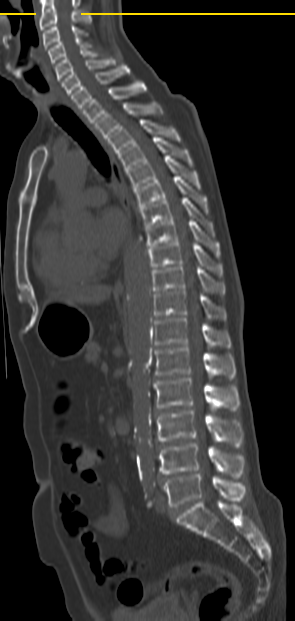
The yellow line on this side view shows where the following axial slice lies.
The line runs through the body of C2.
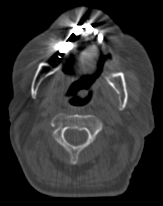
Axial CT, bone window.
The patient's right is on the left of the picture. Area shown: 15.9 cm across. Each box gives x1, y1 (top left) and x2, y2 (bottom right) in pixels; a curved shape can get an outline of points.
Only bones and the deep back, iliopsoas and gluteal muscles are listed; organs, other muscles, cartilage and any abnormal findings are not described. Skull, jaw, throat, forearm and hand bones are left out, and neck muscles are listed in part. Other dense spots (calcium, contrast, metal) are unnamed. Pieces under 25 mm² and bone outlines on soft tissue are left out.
[{"structure": "C2 vertebra", "location": "x1=51 y1=114 x2=102 y2=163"}]